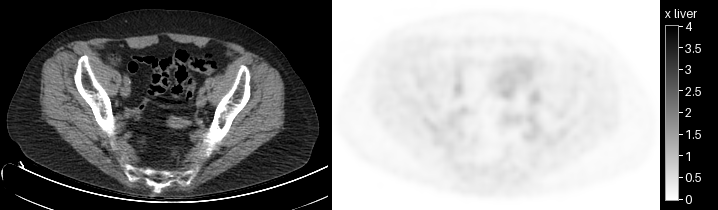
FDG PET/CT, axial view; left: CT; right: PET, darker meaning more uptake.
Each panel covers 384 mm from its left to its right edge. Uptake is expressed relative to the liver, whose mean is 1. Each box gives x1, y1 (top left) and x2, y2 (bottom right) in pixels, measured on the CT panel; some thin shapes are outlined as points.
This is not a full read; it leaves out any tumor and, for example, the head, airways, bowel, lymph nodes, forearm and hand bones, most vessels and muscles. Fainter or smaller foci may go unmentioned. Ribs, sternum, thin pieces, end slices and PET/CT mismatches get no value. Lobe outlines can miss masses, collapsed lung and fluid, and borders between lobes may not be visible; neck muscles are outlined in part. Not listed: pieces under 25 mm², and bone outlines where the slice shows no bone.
Pelvic level.
Structures:
Left iliac artery: x1=198 y1=88 x2=203 y2=94
Right iliac artery: x1=123 y1=76 x2=129 y2=84
Left iliac vein: x1=195 y1=94 x2=205 y2=107
Right iliac vein: x1=120 y1=85 x2=129 y2=98
Left gluteus maximus: outline 264,133 270,134 270,138 254,151 208,180 195,180 231,149; about 0.3 x liver
Right gluteus maximus: outline 50,120 65,123 89,139 120,167 125,180 117,180 82,156 51,126; about 0.2 x liver
Left gluteus medius: x1=228 y1=72 x2=281 y2=144; about 0.3 x liver
Right gluteus medius: outline 53,59 59,62 62,90 96,128 95,136 74,123 52,117 45,111 44,71 47,63; about 0.3 x liver
Left gluteus minimus: outline 258,69 266,71 260,99 236,122 236,114 251,96 252,77; about 0.3 x liver
Right gluteus minimus: outline 64,56 72,59 73,81 88,104 90,114 76,103 66,88 62,62; about 0.4 x liver
Left iliopsoas muscle: outline 243,55 248,57 248,62 238,69 220,100 215,103 211,101 203,90 204,82 221,75 231,62; about 0.3 x liver
Right iliopsoas muscle: outline 79,46 88,48 118,74 120,82 115,92 109,95 103,89 88,60 77,51; about 0.4 x liver
Left iliac bone: outline 242,67 246,67 249,73 248,99 225,134 207,154 206,141 218,105 234,85; about 0.3 x liver
Right iliac bone: x1=75 y1=56 x2=113 y2=135; about 0.4 x liver
Sacrum: x1=123 y1=164 x2=197 y2=192; about 0.3 x liver